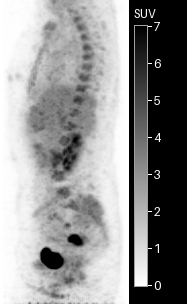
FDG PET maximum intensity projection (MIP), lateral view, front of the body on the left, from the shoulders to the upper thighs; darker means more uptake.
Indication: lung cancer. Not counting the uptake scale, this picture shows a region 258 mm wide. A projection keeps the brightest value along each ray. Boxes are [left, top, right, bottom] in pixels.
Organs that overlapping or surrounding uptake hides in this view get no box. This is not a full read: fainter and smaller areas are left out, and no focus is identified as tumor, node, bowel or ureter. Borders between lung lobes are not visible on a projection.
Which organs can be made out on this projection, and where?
[{"structure": "bladder", "location": "[39, 246, 66, 273]", "uptake": "peak above the display maximum of SUV 7"}, {"structure": "kidney region", "location": "[51, 123, 89, 178]", "uptake": "peak above the display maximum of SUV 7"}]
Further increased uptake at [66, 233, 85, 246] and [63, 276, 74, 283] (highest among them: peak above the display maximum of SUV 7) lies outside the named organs, though on this projection it may overlap them.